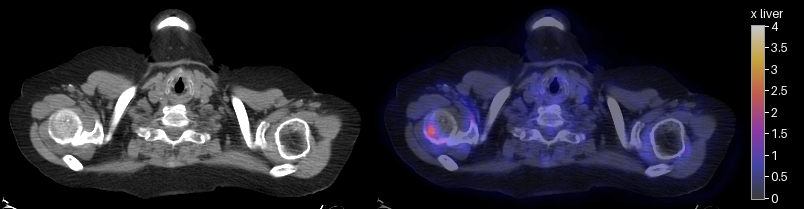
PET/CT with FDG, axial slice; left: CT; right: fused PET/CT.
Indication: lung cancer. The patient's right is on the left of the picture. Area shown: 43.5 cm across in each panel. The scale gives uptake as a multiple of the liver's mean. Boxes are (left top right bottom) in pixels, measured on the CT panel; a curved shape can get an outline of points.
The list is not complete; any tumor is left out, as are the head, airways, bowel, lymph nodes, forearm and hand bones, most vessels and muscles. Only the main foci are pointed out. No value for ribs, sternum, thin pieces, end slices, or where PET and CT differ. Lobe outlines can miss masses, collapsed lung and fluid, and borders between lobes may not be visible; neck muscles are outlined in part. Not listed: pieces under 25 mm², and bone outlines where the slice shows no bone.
The slice passes through the thoracic inlet.
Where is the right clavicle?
Outline 131,88 133,88 133,94 114,125 112,120 116,105 120,97 and (103 133 110 142).
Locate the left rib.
At (203 134 208 138).
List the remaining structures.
Right rib: (137 127 149 136)
Left humerus: (275 119 309 159); mean uptake 0.2 times the liver's
Left deep back muscles: (177 143 199 161); mean uptake 0.4 times the liver's
Vertebrae (parts of three levels): (171 105 183 108) and (160 108 193 126) and (145 129 168 140) and (183 131 203 143) and (167 136 185 145); mean uptake 0.6 times the liver's
Left scapula: (254 123 274 151) and (272 162 295 175)
Right deep back muscles: (143 141 166 160); mean uptake 0.4 times the liver's
Left thyroid lobe: (195 88 199 97)
Left clavicle: outline 235,100 244,109 249,133 256,149 252,149 245,139 235,109
Right humerus: (48 109 83 144); mean uptake 0.4 times the liver's outside the focus
Right scapula: (73 121 103 145) and (63 155 81 169); mean uptake 0.5 times the liver's
Focal uptake in the right humerus, at (53 127 58 134): peak uptake 2.4 times the liver's mean.